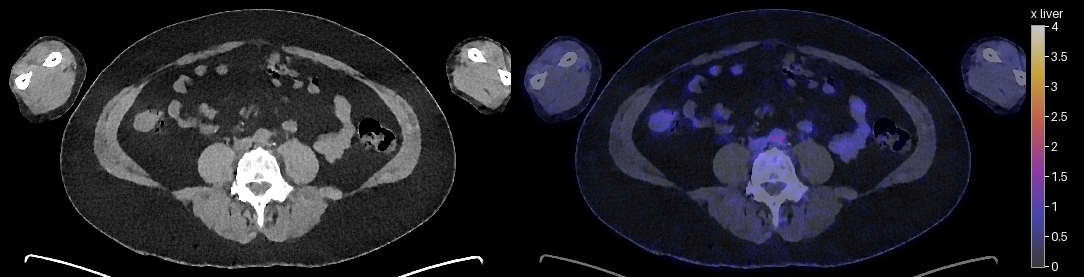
PET/CT with FDG, axial slice; left: CT; right: fused PET/CT.
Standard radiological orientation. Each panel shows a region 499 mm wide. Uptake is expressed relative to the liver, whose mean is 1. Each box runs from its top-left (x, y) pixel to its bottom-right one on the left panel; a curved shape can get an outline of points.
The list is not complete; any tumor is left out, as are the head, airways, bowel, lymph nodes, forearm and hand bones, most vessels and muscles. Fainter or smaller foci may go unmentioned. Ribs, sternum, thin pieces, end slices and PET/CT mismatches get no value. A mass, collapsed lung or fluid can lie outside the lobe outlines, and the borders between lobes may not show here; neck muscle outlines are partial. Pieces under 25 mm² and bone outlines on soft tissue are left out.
Abdomen.
Anatomy and uptake:
- Aorta: (254, 130) to (270, 144)
- Inferior vena cava: (235, 137) to (251, 149)
- Left deep back muscles: (267, 192) to (322, 239); mean uptake 0.2 times the liver's
- Right deep back muscles: (196, 195) to (255, 240); mean uptake 0.2 times the liver's
- Left psoas: (280, 141) to (316, 180); mean uptake 0.2 times the liver's
- Right psoas: (200, 144) to (233, 182); mean uptake 0.1 times the liver's
- Vertebra: (231, 149) to (290, 225); mean uptake 0.6 times the liver's